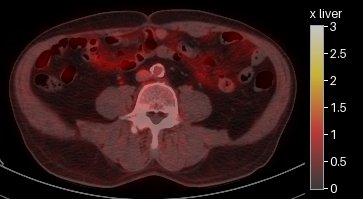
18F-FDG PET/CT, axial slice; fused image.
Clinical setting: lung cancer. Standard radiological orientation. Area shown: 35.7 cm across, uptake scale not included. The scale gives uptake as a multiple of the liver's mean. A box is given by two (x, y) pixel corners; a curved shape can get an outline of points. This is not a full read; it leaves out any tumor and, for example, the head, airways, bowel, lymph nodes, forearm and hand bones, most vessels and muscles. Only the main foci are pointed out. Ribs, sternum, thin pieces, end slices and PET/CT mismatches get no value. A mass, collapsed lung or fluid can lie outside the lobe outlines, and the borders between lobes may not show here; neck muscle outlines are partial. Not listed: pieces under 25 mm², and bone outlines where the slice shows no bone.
Abdominal level.
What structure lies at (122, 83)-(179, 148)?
Vertebra, about 0.5 x liver.
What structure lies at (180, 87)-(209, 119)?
Left psoas muscle, about 0.3 x liver.
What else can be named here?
Right paraspinal muscles: (104, 126)-(149, 168); about 0.3 x liver
Aorta: (150, 64)-(163, 76)
Left paraspinal muscles: (160, 128)-(206, 169); about 0.4 x liver
Right psoas muscle: (98, 86)-(132, 116); about 0.3 x liver
IVC: (136, 69)-(150, 81)